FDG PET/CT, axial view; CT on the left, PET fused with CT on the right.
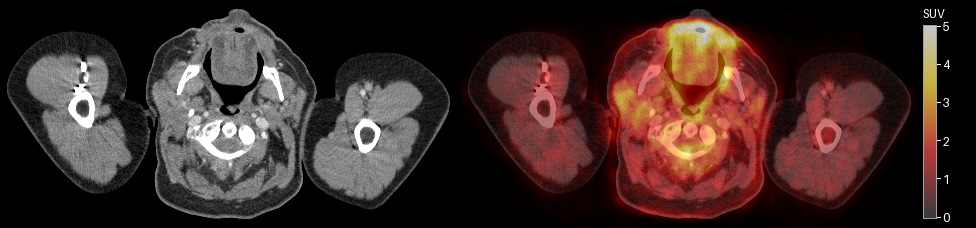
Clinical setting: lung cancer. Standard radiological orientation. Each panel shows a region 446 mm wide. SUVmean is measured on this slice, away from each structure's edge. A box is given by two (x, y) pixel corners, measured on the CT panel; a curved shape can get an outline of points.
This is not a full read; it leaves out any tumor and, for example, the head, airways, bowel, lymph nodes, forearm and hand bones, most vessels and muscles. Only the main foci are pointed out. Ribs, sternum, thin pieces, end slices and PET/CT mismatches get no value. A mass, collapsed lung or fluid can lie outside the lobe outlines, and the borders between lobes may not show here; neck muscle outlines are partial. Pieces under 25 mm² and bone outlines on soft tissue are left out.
Level of the upper cervical spine.
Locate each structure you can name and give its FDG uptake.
[{"structure": "left humerus", "location": "(355, 119)-(379, 152)", "uptake": "SUVmean about 1.4"}, {"structure": "right humerus", "location": "(68, 85)-(94, 127)", "uptake": "SUVmean about 0.9"}, {"structure": "cervical vertebrae (parts of two levels)", "location": "outline (212, 121) (219, 121) (219, 130) (210, 144) (223, 154) (242, 151) (239, 156) (228, 159) (217, 156) (198, 139) (188, 136) (189, 128) (199, 126) (196, 134) (202, 137) (202, 129) and (223, 123)-(235, 136) and (239, 126)-(255, 144)", "uptake": "SUVmean about 2.5"}]
Focal uptake at the level of the upper neck, over 4 cm in front of the spine, near the midline, at (211, 22)-(253, 46): peak over SUV 5, where the scale ends. Focal uptake at the level of the upper neck, over 4 cm in front of the spine, left of the midline, at (257, 37)-(273, 43): peak SUV 4.6 in this picture.